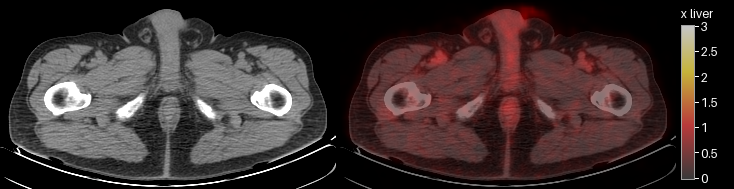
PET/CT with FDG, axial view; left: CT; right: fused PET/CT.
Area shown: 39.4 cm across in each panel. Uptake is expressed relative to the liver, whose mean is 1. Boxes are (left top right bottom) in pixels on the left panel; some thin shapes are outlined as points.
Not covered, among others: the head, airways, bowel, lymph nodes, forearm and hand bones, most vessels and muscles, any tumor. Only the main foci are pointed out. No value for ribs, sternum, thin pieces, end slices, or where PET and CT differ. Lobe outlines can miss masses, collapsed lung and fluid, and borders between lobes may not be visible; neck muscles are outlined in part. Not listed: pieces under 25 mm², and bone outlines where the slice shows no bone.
The slice passes through the pelvis.
Anatomy and uptake:
- Left gluteus maximus: (192 122 294 163); mean uptake 0.3 times the liver's
- Right gluteus maximus: (39 122 145 160); mean uptake 0.3 times the liver's
- Left ischium: (196 99 215 119)
- Right ischium: (116 94 143 119)
- Left femur: (252 84 291 115); mean uptake 0.3 times the liver's
- Right femur: (44 81 89 114); mean uptake 0.3 times the liver's